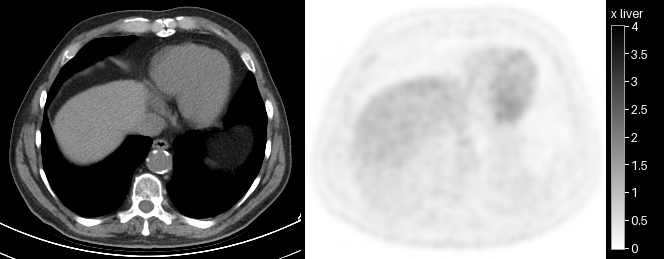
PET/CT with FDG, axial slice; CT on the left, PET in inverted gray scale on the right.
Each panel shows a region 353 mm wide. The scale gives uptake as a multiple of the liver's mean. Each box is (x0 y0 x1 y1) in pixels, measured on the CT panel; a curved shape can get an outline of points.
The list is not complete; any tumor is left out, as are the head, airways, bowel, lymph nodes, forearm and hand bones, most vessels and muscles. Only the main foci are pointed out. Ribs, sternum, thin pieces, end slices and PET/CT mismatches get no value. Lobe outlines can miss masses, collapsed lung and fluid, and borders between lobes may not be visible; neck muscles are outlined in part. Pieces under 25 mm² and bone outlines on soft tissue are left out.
Lower chest and upper abdomen.
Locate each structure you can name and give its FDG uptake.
Structures:
Liver: (53 81 145 163); mean uptake on this slice 0.9 times the whole liver's mean
Left lower lobe: (166 124 266 218); mean uptake 0.4 times the liver's
Right lower lobe: (42 114 151 217); mean uptake 0.5 times the liver's
Right middle lobe: outline 128,36 133,36 133,39 110,53 98,55 91,62 71,72 61,81 54,94 48,97 61,69 88,43 99,38
Left upper lobe: (225 72 266 126); mean uptake 0.2 times the liver's
Myocardium: (178 51 231 126); mean uptake 0.9 times the liver's
Right atrium: (149 98 163 112)
Left ventricle: (198 59 222 103)
Right ventricle: (150 43 209 99); mean uptake 0.6 times the liver's
Aorta: (147 150 173 173); mean uptake 0.6 times the liver's
Inferior vena cava: (130 114 164 136); mean uptake 0.6 times the liver's
Left deep back muscles: (150 220 189 236); mean uptake 0.3 times the liver's
Right deep back muscles: (102 219 141 233); mean uptake 0.3 times the liver's
Sternum: (157 25 173 36)
Vertebrae (parts of two levels): (120 174 172 223) and (142 222 148 234); mean uptake 0.4 times the liver's
Right ribs: (41 92 45 108) and (36 131 40 147) and (40 170 54 196) and (77 218 100 225)
Left ribs: (249 66 254 72) and (266 101 272 118) and (265 141 270 158) and (238 179 259 205) and (183 218 213 227)